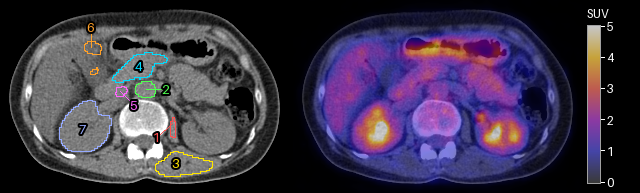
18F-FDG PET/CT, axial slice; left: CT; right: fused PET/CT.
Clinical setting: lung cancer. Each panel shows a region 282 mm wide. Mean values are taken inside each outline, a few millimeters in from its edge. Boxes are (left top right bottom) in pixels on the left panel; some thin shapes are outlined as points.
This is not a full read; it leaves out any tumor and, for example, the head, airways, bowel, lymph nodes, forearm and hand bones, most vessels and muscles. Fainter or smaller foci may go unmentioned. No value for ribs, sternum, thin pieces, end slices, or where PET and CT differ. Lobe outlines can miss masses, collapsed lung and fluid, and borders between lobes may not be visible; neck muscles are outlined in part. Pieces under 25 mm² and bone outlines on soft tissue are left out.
The slice passes through the abdomen.
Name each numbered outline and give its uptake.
1: left psoas muscle
2: aorta, mean SUV 1.8
3: left paraspinal muscles, mean SUV 0.6
4: pancreas, mean SUV 2.0
5: IVC
6: gallbladder
7: right kidney, mean SUV 3.3
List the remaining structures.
Left kidney: (182 111 235 153); mean SUV 2.8
Liver: (31 37 98 139) and (156 34 191 42); mean SUV 1.8
Stomach with its contents: (112 35 215 65); mean SUV 2.3; within 1 cm of its outline or inside it: SUV up to 4.2 here
Right paraspinal muscles: (84 154 140 176); mean SUV 0.7
Vertebrae (parts of two levels): (119 100 167 136) and (153 142 162 158) and (126 143 135 158) and (146 148 156 156) and (133 149 142 158); mean SUV 1.9
Right ribs: (25 86 30 97) and (33 126 41 140) and (61 152 74 157)
Left ribs: (256 91 260 100) and (247 127 254 142) and (221 153 232 157)
On PET there is increased uptake at (193 125 207 141) and (218 133 223 139), in or next to the left kidney (brightest of these: peak above the display maximum of SUV 5). On PET there is increased uptake at (75 120 94 142), in or next to the right kidney (peak above the display maximum of SUV 5).